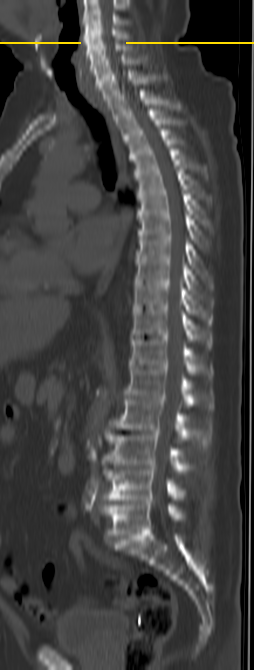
Sagittal CT along the spine; the yellow line, broken over the vertebra, marks the level of the next picture.
The slice is at C4.
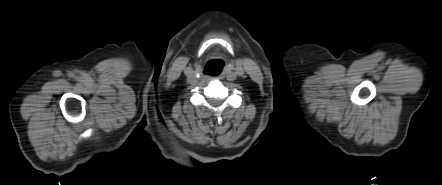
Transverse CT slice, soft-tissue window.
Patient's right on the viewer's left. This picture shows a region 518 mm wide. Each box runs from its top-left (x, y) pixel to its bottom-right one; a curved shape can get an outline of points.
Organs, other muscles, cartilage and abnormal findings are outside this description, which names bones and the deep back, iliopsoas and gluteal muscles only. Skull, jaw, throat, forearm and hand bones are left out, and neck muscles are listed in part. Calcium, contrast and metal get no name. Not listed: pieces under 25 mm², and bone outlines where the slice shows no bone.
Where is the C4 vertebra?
At (191, 81) to (240, 97) and (230, 100) to (240, 107) and (217, 115) to (220, 123) and (191, 98) to (196, 104).
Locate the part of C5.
At (192, 93) to (205, 101) and (226, 94) to (240, 101).
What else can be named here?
Right humerus: (60, 92) to (84, 121)
Left humerus: (352, 80) to (375, 104)